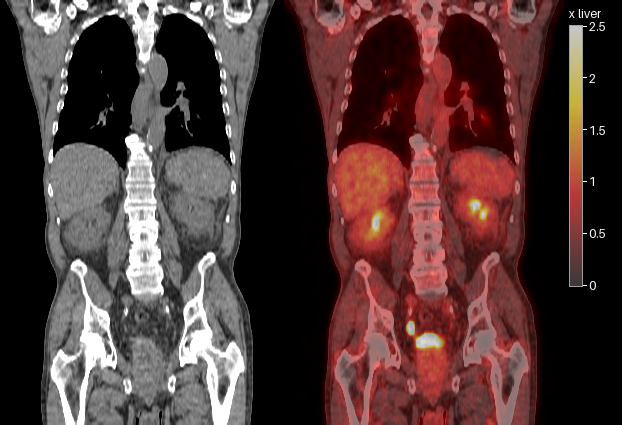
FDG PET/CT, coronal reformat; CT on the left, PET fused with CT on the right.
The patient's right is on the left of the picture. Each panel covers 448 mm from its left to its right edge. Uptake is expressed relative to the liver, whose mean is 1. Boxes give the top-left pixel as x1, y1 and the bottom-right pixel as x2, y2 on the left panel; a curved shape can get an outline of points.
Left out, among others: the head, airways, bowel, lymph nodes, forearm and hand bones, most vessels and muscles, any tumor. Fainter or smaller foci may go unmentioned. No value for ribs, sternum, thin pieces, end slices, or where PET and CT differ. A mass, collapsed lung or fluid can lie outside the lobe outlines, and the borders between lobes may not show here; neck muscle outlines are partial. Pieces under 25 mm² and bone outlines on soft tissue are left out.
The plane lies in the back part of the trunk.
Structures:
Right adrenal gland: x1=111 y1=178 x2=118 y2=193
Urinary bladder: x1=133 y1=341 x2=157 y2=355; peak over 2.5 x liver, where the scale ends
Left kidney: x1=172 y1=194 x2=214 y2=230; mean uptake 1.2 times the liver's
Right kidney: x1=69 y1=206 x2=110 y2=246; mean uptake 1.1 times the liver's
Liver: x1=52 y1=144 x2=118 y2=218; mean uptake on this slice 1.0 times the whole liver's mean
Left lower lobe: x1=163 y1=66 x2=230 y2=161; mean uptake 0.3 times the liver's
Right lower lobe: x1=53 y1=69 x2=138 y2=168; mean uptake 0.3 times the liver's
Left upper lobe: x1=156 y1=16 x2=217 y2=68; mean uptake 0.2 times the liver's
Right upper lobe: x1=68 y1=16 x2=135 y2=90; mean uptake 0.2 times the liver's
Spleen: x1=166 y1=150 x2=230 y2=199; mean uptake 0.9 times the liver's
Aorta: x1=149 y1=53 x2=167 y2=90 and x1=147 y1=112 x2=165 y2=149; mean uptake 0.7 times the liver's
Left gluteus medius: x1=209 y1=266 x2=239 y2=340; mean uptake 0.4 times the liver's
Right gluteus medius: x1=48 y1=272 x2=75 y2=355; mean uptake 0.5 times the liver's
Left gluteus minimus: x1=204 y1=297 x2=223 y2=340; mean uptake 0.4 times the liver's
Right gluteus minimus: x1=62 y1=300 x2=83 y2=352; mean uptake 0.5 times the liver's
Left psoas: x1=158 y1=203 x2=179 y2=280; mean uptake 0.4 times the liver's
Left iliopsoas: x1=184 y1=272 x2=198 y2=299
Right psoas: x1=108 y1=206 x2=124 y2=277; mean uptake 0.5 times the liver's
Right iliopsoas: x1=86 y1=272 x2=110 y2=308; mean uptake 0.5 times the liver's
Left ilium and acetabulum: x1=179 y1=253 x2=214 y2=365; mean uptake 0.4 times the liver's
Left inferior pubic (ischiopubic) ramus: x1=166 y1=375 x2=175 y2=393
Right ilium and acetabulum: outline 76,259 79,262 83,262 85,266 86,290 92,302 96,303 104,312 107,312 110,340 116,353 116,365 114,368 111,365 104,365 107,353 100,346 97,346 96,343 83,343 81,340 81,334 84,330 86,300 81,290 80,278 70,268 72,262 75,262; mean uptake 0.5 times the liver's
Right inferior pubic (ischiopubic) ramus: x1=123 y1=378 x2=131 y2=393
Left clavicle: x1=191 y1=3 x2=200 y2=11
Right clavicle: x1=73 y1=0 x2=87 y2=8
Left femur: x1=190 y1=337 x2=243 y2=424; mean uptake 0.3 times the liver's
Right femur: x1=51 y1=341 x2=105 y2=424; mean uptake 0.4 times the liver's
Left humerus: x1=224 y1=0 x2=250 y2=24; mean uptake 0.2 times the liver's
Right humerus: x1=32 y1=0 x2=58 y2=27; mean uptake 0.2 times the liver's
Left scapula: x1=206 y1=6 x2=218 y2=18 and x1=226 y1=22 x2=232 y2=27; mean uptake 0.5 times the liver's
Right scapula: outline 60,0 63,3 73,3 75,6 74,18 65,18 55,33 46,33 44,30 45,25 51,25 52,22 59,18 62,8; mean uptake 0.6 times the liver's
Vertebrae (parts of 13 levels): x1=119 y1=0 x2=138 y2=8 and x1=146 y1=0 x2=163 y2=8 and x1=125 y1=9 x2=157 y2=27 and x1=138 y1=28 x2=153 y2=43 and x1=139 y1=44 x2=151 y2=58 and x1=142 y1=59 x2=146 y2=61 and x1=133 y1=137 x2=137 y2=140 and x1=129 y1=144 x2=147 y2=158 and x1=126 y1=162 x2=153 y2=180 and x1=125 y1=184 x2=155 y2=205 and x1=127 y1=206 x2=157 y2=224 and x1=130 y1=225 x2=157 y2=246 and x1=129 y1=247 x2=160 y2=268 and x1=127 y1=269 x2=162 y2=293; mean uptake 0.7 times the liver's
Right ribs: x1=108 y1=9 x2=124 y2=15 and x1=83 y1=19 x2=96 y2=27 and x1=133 y1=25 x2=135 y2=30 and x1=71 y1=37 x2=77 y2=43 and x1=65 y1=53 x2=71 y2=61 and x1=61 y1=69 x2=66 y2=77 and x1=61 y1=84 x2=66 y2=93 and x1=57 y1=103 x2=63 y2=111 and x1=53 y1=122 x2=57 y2=133 and x1=48 y1=150 x2=52 y2=161 and x1=48 y1=184 x2=52 y2=196
Left ribs: x1=163 y1=6 x2=175 y2=15 and x1=188 y1=12 x2=202 y2=24 and x1=156 y1=25 x2=157 y2=30 and x1=208 y1=34 x2=214 y2=43 and x1=215 y1=50 x2=221 y2=61 and x1=220 y1=72 x2=225 y2=80 and x1=220 y1=87 x2=225 y2=96 and x1=223 y1=103 x2=228 y2=115 and x1=226 y1=125 x2=230 y2=136 and x1=230 y1=150 x2=234 y2=161 and x1=232 y1=181 x2=235 y2=193 and x1=226 y1=216 x2=228 y2=221
On PET there is increased uptake at x1=132 y1=334 x2=157 y2=346, in or next to the urinary bladder (peak over 2.5 x liver, where the scale ends). On PET there is increased uptake at x1=187 y1=200 x2=195 y2=208 and x1=196 y1=212 x2=201 y2=218, in or next to the left kidney (highest among them: peak over 2.5 x liver, where the scale ends). Increased uptake in or close to the right kidney lies at x1=88 y1=216 x2=95 y2=230; peak over 2.5 x liver, where the scale ends.
Further areas of uptake in the abdomen or pelvis: x1=122 y1=322 x2=129 y2=333; peak over 2.5 x liver, where the scale ends.